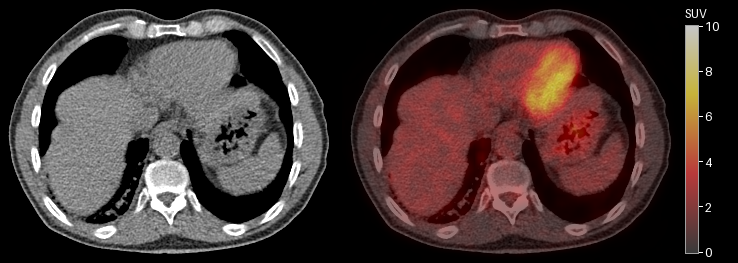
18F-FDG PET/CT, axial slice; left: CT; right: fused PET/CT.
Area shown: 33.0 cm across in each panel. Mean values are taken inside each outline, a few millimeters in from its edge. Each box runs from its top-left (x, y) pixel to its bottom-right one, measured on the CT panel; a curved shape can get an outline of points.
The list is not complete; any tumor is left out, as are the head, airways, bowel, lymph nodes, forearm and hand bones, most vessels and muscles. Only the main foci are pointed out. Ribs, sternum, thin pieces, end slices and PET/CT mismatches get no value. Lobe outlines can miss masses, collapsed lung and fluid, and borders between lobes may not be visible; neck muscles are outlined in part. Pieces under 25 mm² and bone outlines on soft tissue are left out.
Lower chest and upper abdomen.
The liver is at (46, 76) to (141, 215) and (234, 91) to (247, 98), SUVmean 2.0. Left lower lobe outline (262, 77) (281, 77) (287, 91) (293, 134) (290, 172) (278, 198) (267, 210) (245, 221) (229, 221) (215, 215) (198, 199) (180, 146) (185, 140) (190, 143) (202, 176) (217, 193) (237, 199) (267, 190) (282, 170) (289, 134) (279, 100) (255, 81) and (232, 76) to (244, 84): SUVmean 0.6, well below the liver. Right lower lobe, (88, 182) to (134, 222) and (125, 139) to (147, 176), SUVmean 1.4, below the liver. The right middle lobe is at outline (109, 36) (124, 40) (124, 53) (110, 72) (88, 73) (60, 89) (51, 108) (54, 122) (48, 131) (45, 150) (41, 152) (41, 108) (52, 77) (78, 48) (98, 37), SUVmean 0.4, well below the liver. Left upper lobe (226, 31) to (279, 79): SUVmean 0.4, well below the liver. The spleen is at (217, 133) to (282, 193), SUVmean 1.8, similar to the liver. Stomach (198, 91) to (267, 165): SUVmean 2.8, above the liver. Myocardium, (182, 43) to (237, 113), SUVmean 5.4, well above the liver. Left ventricle at (209, 51) to (228, 73). Right ventricle (143, 40) to (216, 99): SUVmean 2.1, similar to the liver. The aorta is at (152, 131) to (179, 156), SUVmean 1.6, below the liver. Inferior vena cava, (131, 106) to (157, 130), SUVmean 1.7, similar to the liver. The left deep back muscles are at (175, 213) to (221, 238), SUVmean 0.8. The right deep back muscles are at (118, 213) to (165, 239), SUVmean 0.8. Vertebrae (parts of two levels) at (145, 162) to (185, 205) and (151, 203) to (184, 222). The right ribs are at (43, 63) to (56, 82) and (32, 105) to (39, 124) and (32, 146) to (39, 170) and (136, 190) to (148, 211) and (43, 196) to (68, 224) and (94, 226) to (114, 238). Left ribs: (254, 37) to (279, 61) and (288, 83) to (298, 104) and (294, 122) to (302, 145) and (289, 160) to (299, 184) and (187, 190) to (199, 210) and (262, 202) to (282, 222) and (225, 225) to (245, 235).